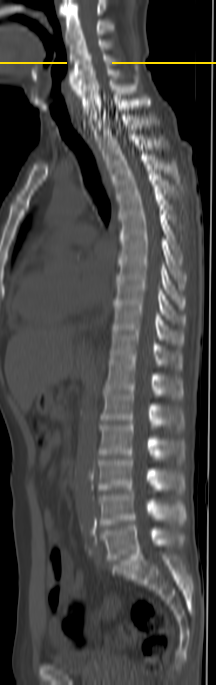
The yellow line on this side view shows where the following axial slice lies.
The line runs through the body of C4.
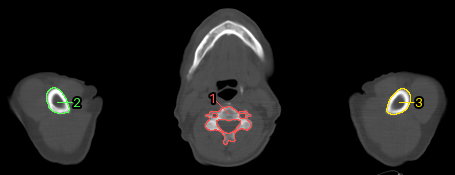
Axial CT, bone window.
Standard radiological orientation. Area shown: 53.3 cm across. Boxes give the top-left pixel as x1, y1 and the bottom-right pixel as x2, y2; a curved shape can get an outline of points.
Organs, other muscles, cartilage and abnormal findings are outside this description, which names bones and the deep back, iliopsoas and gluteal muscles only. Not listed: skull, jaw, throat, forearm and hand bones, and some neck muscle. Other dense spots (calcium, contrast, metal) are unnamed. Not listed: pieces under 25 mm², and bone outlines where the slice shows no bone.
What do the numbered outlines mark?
1: C4 vertebra
2: right humerus
3: left humerus